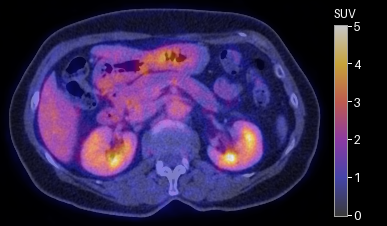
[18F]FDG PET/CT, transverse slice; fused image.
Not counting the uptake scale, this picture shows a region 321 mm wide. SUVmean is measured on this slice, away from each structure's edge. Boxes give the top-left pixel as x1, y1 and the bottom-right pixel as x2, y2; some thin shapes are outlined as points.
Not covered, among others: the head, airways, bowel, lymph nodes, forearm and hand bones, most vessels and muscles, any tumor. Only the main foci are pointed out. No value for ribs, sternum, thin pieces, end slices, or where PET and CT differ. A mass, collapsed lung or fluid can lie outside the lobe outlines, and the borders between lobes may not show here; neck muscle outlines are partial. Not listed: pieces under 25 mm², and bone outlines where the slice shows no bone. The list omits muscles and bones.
The slice passes through the abdomen.
| Structure | Location | Uptake |
|---|---|---|
| left kidney | x1=207 y1=121 x2=261 y2=169 | SUVmean 3.1 |
| right kidney | x1=81 y1=127 x2=137 y2=175 | SUVmean 2.9 |
| liver | x1=37 y1=75 x2=76 y2=161 and x1=91 y1=45 x2=147 y2=58 | SUVmean 2.2 |
| pancreas | x1=119 y1=71 x2=220 y2=110 | SUVmean 1.8 |
| spleen | x1=278 y1=118 x2=286 y2=138 | - |
| stomach | x1=94 y1=44 x2=209 y2=84 | SUVmean 2.3 |
| aorta | x1=165 y1=101 x2=187 y2=118 | SUVmean 2.4 |
| inferior vena cava | x1=128 y1=101 x2=155 y2=121 | SUVmean 2.0 |
| portal and splenic vein | x1=144 y1=81 x2=170 y2=98 | - |
Increased uptake in or close to the left kidney lies at x1=225 y1=153 x2=235 y2=162 and x1=246 y1=133 x2=252 y2=144; highest among them: peak above SUV 5, the top of the scale. On PET there is increased uptake at x1=110 y1=156 x2=118 y2=164, in or next to the right kidney (peak SUV 4.6 in this picture).